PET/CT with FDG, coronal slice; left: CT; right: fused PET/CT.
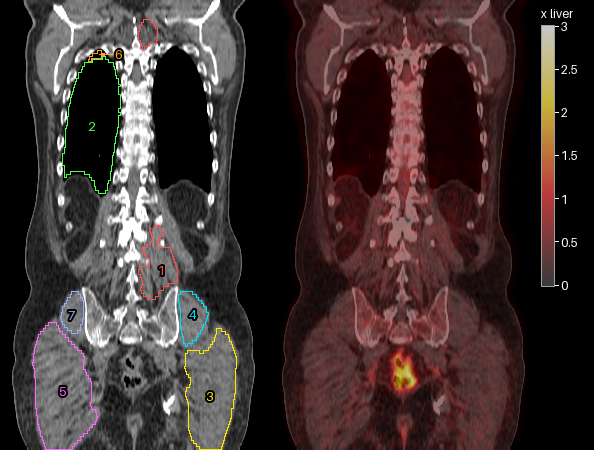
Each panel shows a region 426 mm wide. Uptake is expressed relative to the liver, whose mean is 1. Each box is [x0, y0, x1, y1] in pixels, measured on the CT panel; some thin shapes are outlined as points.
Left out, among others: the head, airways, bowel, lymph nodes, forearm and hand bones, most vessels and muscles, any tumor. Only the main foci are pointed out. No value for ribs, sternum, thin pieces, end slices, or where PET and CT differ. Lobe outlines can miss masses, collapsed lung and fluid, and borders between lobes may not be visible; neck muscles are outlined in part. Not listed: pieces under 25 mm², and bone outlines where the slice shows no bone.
The plane lies in the back part of the trunk.
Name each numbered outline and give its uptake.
1: left deep back muscles, mean uptake 0.3 times the liver's
2: right lower lobe, mean uptake 0.2 times the liver's
3: left gluteus maximus, mean uptake 0.3 times the liver's
4: left gluteus medius, mean uptake 0.2 times the liver's
5: right gluteus maximus, mean uptake 0.3 times the liver's
6: right upper lobe
7: right gluteus medius, mean uptake 0.3 times the liver's
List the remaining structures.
Left lower lobe: [153, 47, 212, 190]; mean uptake 0.2 times the liver's
Right deep back muscles: [90, 250, 125, 305] and [114, 19, 132, 49]; mean uptake 0.3 times the liver's
Left ilium: [158, 287, 178, 346]; mean uptake 0.5 times the liver's
Left ischium: [163, 397, 174, 415]
Right ilium: [82, 287, 102, 343]; mean uptake 0.5 times the liver's
Sacrum: [99, 306, 162, 346]; mean uptake 0.5 times the liver's
Left scapula: outline 215,0 218,0 217,8 206,21 202,22 201,40 206,47 210,47 212,50 217,72 217,83 214,83 212,77 215,71 212,56 203,49 199,40 199,25 193,24 192,21 171,21 171,19 202,19 207,9 210,8 211,3 214,3
Right scapula: outline 54,6 61,6 66,18 70,22 76,22 77,25 80,25 81,22 102,22 102,24 85,24 84,27 74,28 72,46 63,53 58,62 56,75 57,93 54,93 53,90 55,66 61,50 69,46 71,31 67,22 62,21
Vertebrae (parts of 15 levels): [134, 25, 136, 33] and [132, 37, 140, 49] and [116, 44, 157, 61] and [125, 59, 132, 74] and [140, 59, 147, 77] and [125, 81, 148, 96] and [125, 100, 148, 115] and [124, 116, 149, 130] and [123, 131, 149, 146] and [122, 150, 148, 168] and [119, 169, 127, 180] and [140, 169, 146, 183] and outline 122,187 124,187 129,200 129,205 127,206 127,215 126,203 119,202 118,199 111,199 111,197 116,197 117,194 121,193 and [136, 187, 156, 218] and outline 122,206 124,206 126,222 129,219 140,222 142,206 144,206 148,221 140,222 141,240 136,240 131,230 127,243 123,243 122,222 114,221 113,224 108,224 107,219 109,216 118,216 and [155, 216, 161, 224] and [117, 231, 122, 246] and [142, 231, 146, 240] and [100, 241, 105, 246] and outline 131,241 134,249 137,253 139,253 140,258 129,258 128,261 125,261 124,258 122,265 122,259 124,258 125,253 129,252 and [160, 241, 163, 246] and [117, 259, 121, 265] and [127, 266, 137, 283] and [126, 287, 140, 302]; mean uptake 0.6 times the liver's
Right ribs: [103, 44, 115, 55] and [75, 50, 92, 61] and [116, 59, 122, 68] and [67, 72, 75, 83] and [122, 75, 126, 86] and [63, 91, 69, 102] and [122, 94, 125, 102] and [61, 112, 66, 124] and [57, 137, 63, 149] and [117, 150, 120, 155] and [57, 162, 61, 174] and [114, 169, 118, 180] and [58, 194, 63, 205] and [66, 222, 70, 230]
Left ribs: [158, 44, 170, 52] and [184, 47, 198, 55] and [150, 59, 155, 68] and [198, 62, 206, 74] and [147, 75, 152, 86] and [204, 81, 210, 93] and [207, 103, 212, 118] and [210, 131, 215, 146] and [149, 153, 154, 161] and [213, 159, 217, 171] and [149, 175, 154, 180] and [209, 194, 213, 205] and [198, 222, 203, 227]
Further areas of uptake in the abdomen or pelvis: [127, 366, 143, 386]; peak uptake 2.6 times the liver's mean.